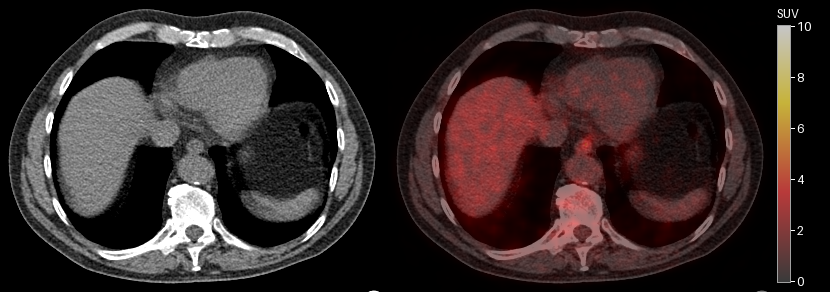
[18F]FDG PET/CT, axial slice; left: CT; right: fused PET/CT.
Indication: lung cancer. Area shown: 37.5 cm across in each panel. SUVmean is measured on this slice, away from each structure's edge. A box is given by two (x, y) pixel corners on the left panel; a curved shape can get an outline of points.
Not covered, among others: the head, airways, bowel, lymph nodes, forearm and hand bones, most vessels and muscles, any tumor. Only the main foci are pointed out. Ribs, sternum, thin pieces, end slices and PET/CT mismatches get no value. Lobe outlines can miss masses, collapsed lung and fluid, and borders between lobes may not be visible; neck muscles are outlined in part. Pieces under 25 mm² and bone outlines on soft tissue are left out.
Level of the lung bases and upper abdomen.
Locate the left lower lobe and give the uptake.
Outline (239, 146) (242, 148) (228, 160) (227, 174) (242, 205) (251, 214) (270, 222) (292, 222) (322, 206) (312, 224) (298, 236) (276, 245) (253, 244) (234, 233) (223, 221) (216, 161) (209, 149) and outline (317, 103) (332, 106) (335, 117) (336, 153) (330, 168) (328, 165) (331, 158) (328, 149) (331, 140) (325, 118); SUVmean 0.7, well below the liver.
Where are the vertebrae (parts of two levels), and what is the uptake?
At (162, 185)-(213, 253) and (188, 242)-(210, 264); SUVmean 1.8.
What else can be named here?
Aorta: (179, 155)-(215, 184); SUVmean 1.4, below the liver
Right ventricle: (168, 57)-(242, 111); SUVmean 1.1, below the liver
Left ribs: (290, 46)-(305, 60) and (326, 81)-(338, 105) and (337, 129)-(342, 150) and (330, 168)-(336, 191) and (302, 217)-(324, 241) and (213, 219)-(247, 247)
Left deep back muscles: (200, 248)-(253, 267); SUVmean 0.8
Inferior vena cava: (151, 120)-(179, 147); SUVmean 1.3, below the liver
Sternum: (185, 32)-(208, 47)
Right lower lobe: (60, 146)-(172, 248) and outline (63, 98) (68, 99) (56, 125) (55, 156) (52, 165) (52, 125); SUVmean 0.6, well below the liver
Liver: (60, 78)-(153, 210); SUVmean 2.4
Spleen: (257, 189)-(316, 216)
Right middle lobe: (63, 43)-(172, 97); SUVmean 0.3, well below the liver
Left ventricle: (229, 66)-(262, 113); SUVmean 1.1, below the liver
Left upper lobe: (266, 44)-(330, 104); SUVmean 0.3, well below the liver
Right atrium: (159, 97)-(181, 120)
Myocardium: (205, 58)-(270, 136); SUVmean 1.1, below the liver
Right deep back muscles: (137, 251)-(188, 270); SUVmean 0.8
Right ribs: (60, 72)-(71, 94) and (46, 114)-(53, 133) and (45, 155)-(50, 177) and (54, 200)-(68, 225) and outline (169, 220) (174, 230) (159, 248) (118, 259) (109, 259) (99, 253) (138, 248) (154, 238)